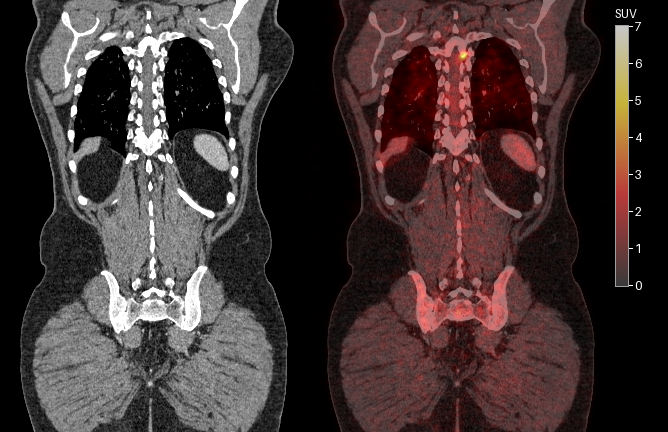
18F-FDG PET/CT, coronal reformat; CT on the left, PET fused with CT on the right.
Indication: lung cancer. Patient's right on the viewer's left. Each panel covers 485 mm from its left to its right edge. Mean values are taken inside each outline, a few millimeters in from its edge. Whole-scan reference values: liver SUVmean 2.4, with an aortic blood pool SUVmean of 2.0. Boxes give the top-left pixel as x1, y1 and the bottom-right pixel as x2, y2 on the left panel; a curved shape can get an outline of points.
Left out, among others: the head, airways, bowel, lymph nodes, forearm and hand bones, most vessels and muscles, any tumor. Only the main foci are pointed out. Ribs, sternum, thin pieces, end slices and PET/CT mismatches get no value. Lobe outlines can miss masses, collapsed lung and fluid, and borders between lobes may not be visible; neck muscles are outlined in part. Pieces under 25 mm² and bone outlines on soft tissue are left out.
The plane lies in the back part of the trunk.
| Structure | Location | Uptake |
|---|---|---|
| liver | x1=78 y1=137 x2=98 y2=155 | - |
| left lower lobe | x1=165 y1=39 x2=226 y2=138 | SUVmean about 0.8, well below the liver |
| right lower lobe | x1=74 y1=47 x2=129 y2=154 | SUVmean about 1.0, below the liver |
| spleen | x1=193 y1=134 x2=228 y2=170 | SUVmean about 1.8, below the liver |
| left deep back muscles | x1=153 y1=163 x2=200 y2=278 and x1=151 y1=6 x2=171 y2=36 | SUVmean about 0.9 |
| right deep back muscles | x1=101 y1=161 x2=150 y2=286 and x1=123 y1=11 x2=145 y2=42 and x1=140 y1=281 x2=147 y2=288 | SUVmean about 0.8 |
| left gluteus maximus | x1=166 y1=304 x2=270 y2=431 | SUVmean about 0.7 |
| right gluteus maximus | x1=40 y1=301 x2=133 y2=431 | SUVmean about 0.6 |
| left gluteus medius | x1=200 y1=273 x2=225 y2=319 | SUVmean about 0.7 |
| right gluteus medius | x1=85 y1=274 x2=109 y2=315 | SUVmean about 0.8 |
| left ilium | x1=184 y1=264 x2=207 y2=329 | SUVmean about 1.8 |
| right ilium | x1=101 y1=270 x2=125 y2=332 | SUVmean about 2.2 |
| sacrum | x1=124 y1=290 x2=184 y2=328 and x1=141 y1=287 x2=166 y2=295 | SUVmean about 1.8 |
| left scapula | outline 235,0 247,0 243,4 229,27 229,35 236,44 237,63 239,68 239,81 236,92 234,92 232,88 232,85 235,83 237,78 235,49 227,33 227,29 222,24 217,28 207,27 199,19 204,18 206,23 210,26 217,26 218,23 224,24 228,22 233,12 | SUVmean about 0.8 |
| right scapula | outline 63,12 67,14 70,25 77,33 83,33 92,28 96,23 96,18 98,18 98,22 91,33 84,34 76,39 65,65 69,73 69,80 66,85 64,66 74,36 71,29 63,23 | - |
| vertebrae (parts of 16 levels) | x1=146 y1=11 x2=149 y2=18 and x1=145 y1=24 x2=150 y2=32 and x1=126 y1=31 x2=133 y2=38 and x1=137 y1=32 x2=168 y2=47 and x1=133 y1=46 x2=144 y2=55 and x1=152 y1=46 x2=158 y2=57 and x1=137 y1=62 x2=140 y2=72 and x1=152 y1=64 x2=156 y2=76 and x1=137 y1=82 x2=142 y2=92 and x1=151 y1=82 x2=158 y2=95 and x1=137 y1=99 x2=142 y2=108 and x1=152 y1=99 x2=156 y2=109 and x1=136 y1=114 x2=140 y2=124 and x1=154 y1=116 x2=158 y2=125 and x1=133 y1=129 x2=161 y2=154 and x1=131 y1=154 x2=138 y2=160 and x1=157 y1=154 x2=164 y2=160 and x1=145 y1=159 x2=151 y2=173 and x1=159 y1=174 x2=162 y2=178 and x1=148 y1=181 x2=151 y2=190 and x1=148 y1=201 x2=152 y2=215 and x1=150 y1=219 x2=153 y2=233 and x1=150 y1=238 x2=153 y2=252 and x1=150 y1=257 x2=154 y2=268 and x1=149 y1=269 x2=156 y2=278 and x1=164 y1=278 x2=168 y2=283 and x1=138 y1=279 x2=140 y2=282 | SUVmean about 1.5 outside the focus |
| right ribs | x1=101 y1=33 x2=112 y2=40 and x1=120 y1=47 x2=131 y2=55 and x1=85 y1=50 x2=100 y2=58 and x1=128 y1=59 x2=134 y2=68 and x1=77 y1=68 x2=84 y2=76 and x1=131 y1=75 x2=136 y2=86 and x1=74 y1=84 x2=81 y2=94 and x1=130 y1=91 x2=136 y2=103 and x1=71 y1=105 x2=76 y2=115 and x1=128 y1=110 x2=134 y2=120 and x1=68 y1=129 x2=73 y2=141 and x1=127 y1=129 x2=132 y2=138 and x1=125 y1=153 x2=131 y2=162 and x1=70 y1=161 x2=75 y2=171 and x1=78 y1=195 x2=86 y2=203 | - |
| left ribs | x1=169 y1=32 x2=184 y2=39 and x1=198 y1=38 x2=212 y2=48 and x1=160 y1=48 x2=165 y2=56 and x1=212 y1=58 x2=220 y2=67 and x1=158 y1=59 x2=163 y2=70 and x1=157 y1=75 x2=161 y2=87 and x1=218 y1=76 x2=225 y2=85 and x1=224 y1=92 x2=228 y2=102 and x1=157 y1=93 x2=162 y2=105 and x1=159 y1=109 x2=164 y2=121 and x1=224 y1=112 x2=229 y2=122 and x1=162 y1=131 x2=167 y2=138 and x1=229 y1=137 x2=234 y2=148 and x1=166 y1=154 x2=171 y2=162 and x1=231 y1=166 x2=237 y2=177 and outline 177,189 181,189 201,208 211,210 212,215 209,216 193,207 180,195 and x1=226 y1=193 x2=233 y2=202 | - |
Focal uptake at the edge of the spine, at x1=151 y1=53 x2=159 y2=59: peak SUV 5.1 in this picture. At the edge of a vertebra, degenerative change or muscle can take up FDG; infection, inflammation or a tumor can look the same.